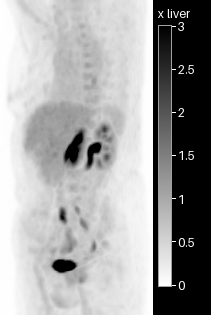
FDG PET maximum intensity projection (MIP), left anterior oblique view, rotated 60°, shoulders to thighs, in inverted gray scale.
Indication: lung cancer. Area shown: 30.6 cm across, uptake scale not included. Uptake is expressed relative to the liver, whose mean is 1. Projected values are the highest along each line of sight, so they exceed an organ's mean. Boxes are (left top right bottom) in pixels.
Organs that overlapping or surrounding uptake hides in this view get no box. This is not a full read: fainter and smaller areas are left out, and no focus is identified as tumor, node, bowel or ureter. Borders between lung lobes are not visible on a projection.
Visible uptake, head to foot:
Liver: (21 100 94 188); projected value about 1.1 x the liver's mean
Spleen: (95 103 126 143); projected value about 0.7 x the liver's mean
Left kidney: (84 117 118 175); peak above 3 times the liver's mean, the top of the scale
Right kidney: (60 120 89 175); peak above 3 times the liver's mean, the top of the scale
Urinary bladder: (47 257 78 275); peak above 3 times the liver's mean, the top of the scale
Further increased uptake at (58 209 66 220) (peak above 3 times the liver's mean, the top of the scale) lies outside the named organs, though on this projection it may overlap them.